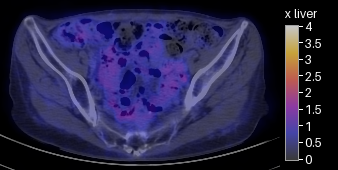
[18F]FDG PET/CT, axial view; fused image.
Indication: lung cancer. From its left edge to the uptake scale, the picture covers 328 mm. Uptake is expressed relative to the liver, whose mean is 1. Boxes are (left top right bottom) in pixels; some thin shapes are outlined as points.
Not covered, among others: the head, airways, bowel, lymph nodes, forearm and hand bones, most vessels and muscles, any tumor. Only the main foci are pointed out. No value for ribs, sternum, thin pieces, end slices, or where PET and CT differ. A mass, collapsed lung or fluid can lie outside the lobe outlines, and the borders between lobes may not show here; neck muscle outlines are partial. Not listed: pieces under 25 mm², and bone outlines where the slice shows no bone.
Pelvic level.
Anatomy and uptake:
- Left external iliac artery: (176 55 185 65)
- Right external iliac artery: (89 51 93 57)
- Left external iliac vein: (182 64 187 71)
- Right external iliac vein: (91 60 95 68)
- Left gluteus maximus: outline 241,91 245,93 244,102 230,122 186,144 172,144 176,135; mean uptake 0.2 times the liver's
- Right gluteus maximus: outline 32,91 87,126 102,141 103,146 95,145 45,121 32,104; mean uptake 0.3 times the liver's
- Left gluteus medius: outline 252,38 258,42 259,53 246,79 230,95 213,105 207,105 223,81 242,63; mean uptake 0.3 times the liver's
- Right gluteus medius: outline 19,45 25,47 32,61 61,90 69,102 68,105 51,99 36,89 18,56; mean uptake 0.4 times the liver's
- Left gluteus minimus: outline 245,33 249,34 249,40 241,60 234,70 211,90 210,85 231,62
- Right gluteus minimus: outline 26,32 41,57 62,80 63,87 36,62 29,49
- Left iliopsoas: outline 233,30 219,51 204,66 196,71 188,68 183,60 186,52 201,52 215,46; mean uptake 0.3 times the liver's
- Right iliopsoas: (49 42 89 74); mean uptake 0.4 times the liver's
- Left ilium: outline 243,21 247,25 230,63 209,85 201,99 184,114 185,98 193,77 216,57; mean uptake 0.4 times the liver's
- Right ilium: outline 27,17 33,19 54,54 85,81 94,104 94,125 86,120 73,102 64,79 41,57 32,36 23,25; mean uptake 0.4 times the liver's
- Sacrum: outline 98,112 104,124 122,136 129,132 145,132 150,145 167,140 165,136 159,137 151,133 153,131 167,125 163,134 166,136 173,131 174,133 168,142 135,154 132,150 128,152 124,149 126,141 120,136 113,136 115,145 104,142 96,128; mean uptake 0.3 times the liver's